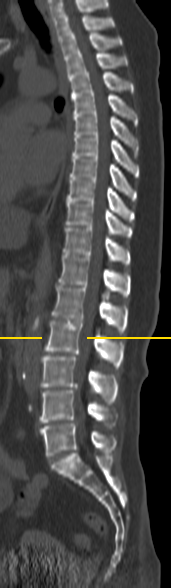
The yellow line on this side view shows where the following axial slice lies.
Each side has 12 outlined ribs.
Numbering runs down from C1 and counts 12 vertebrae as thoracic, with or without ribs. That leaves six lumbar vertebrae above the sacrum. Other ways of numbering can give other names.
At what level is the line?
The slice is at L3.
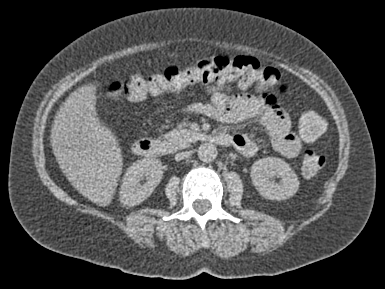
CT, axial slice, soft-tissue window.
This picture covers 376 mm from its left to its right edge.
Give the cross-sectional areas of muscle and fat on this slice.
Skeletal muscle: 103 cm², mean density 4 HU
Subcutaneous fat: 256 cm²
Visceral fat: 175 cm²